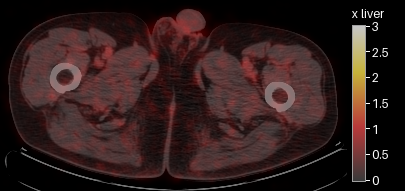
FDG PET/CT, transverse slice; fused image.
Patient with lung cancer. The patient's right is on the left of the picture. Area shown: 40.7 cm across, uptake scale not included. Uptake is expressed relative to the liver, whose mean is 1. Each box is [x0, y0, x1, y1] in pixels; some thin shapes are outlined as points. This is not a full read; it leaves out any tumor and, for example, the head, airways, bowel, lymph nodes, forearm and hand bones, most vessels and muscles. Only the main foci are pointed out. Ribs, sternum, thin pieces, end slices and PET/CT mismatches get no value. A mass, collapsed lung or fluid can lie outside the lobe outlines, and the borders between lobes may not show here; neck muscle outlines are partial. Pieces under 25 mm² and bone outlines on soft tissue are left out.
Level of the upper thighs, below the pelvic bones.
| Structure | Location | Uptake |
|---|---|---|
| left gluteus maximus | [201, 123, 284, 165] | mean uptake 0.2 times the liver's |
| right gluteus maximus | [49, 108, 135, 162] | mean uptake 0.2 times the liver's |
| left femur | [265, 81, 294, 111] | mean uptake 0.3 times the liver's |
| right femur | [49, 62, 81, 92] | mean uptake 0.2 times the liver's |